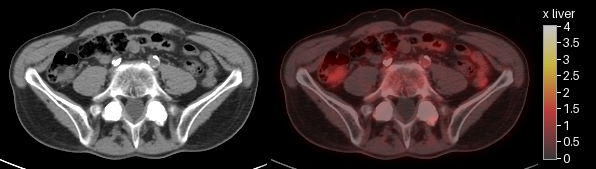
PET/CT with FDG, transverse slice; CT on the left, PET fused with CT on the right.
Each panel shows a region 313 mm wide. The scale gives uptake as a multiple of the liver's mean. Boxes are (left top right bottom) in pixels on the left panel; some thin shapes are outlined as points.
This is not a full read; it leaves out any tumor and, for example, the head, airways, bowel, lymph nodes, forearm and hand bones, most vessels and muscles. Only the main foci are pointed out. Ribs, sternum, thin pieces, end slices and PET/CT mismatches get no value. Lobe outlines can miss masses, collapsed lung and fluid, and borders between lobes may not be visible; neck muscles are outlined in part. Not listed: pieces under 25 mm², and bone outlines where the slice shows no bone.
Lower abdomen, at the iliac crests.
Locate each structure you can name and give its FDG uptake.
| Structure | Location | Uptake |
|---|---|---|
| left iliac artery | (148 55 159 67) | - |
| right iliac artery | (112 57 120 65) | - |
| right common iliac vein | (110 67 114 71) | - |
| left paraspinal muscles | (142 127 174 151) | about 0.4 x liver |
| right paraspinal muscles | (94 123 130 152) | about 0.3 x liver |
| left gluteus medius | outline 227,92 229,94 224,102 203,123 194,128 193,124 197,117 | - |
| right gluteus medius | outline 36,90 43,93 66,114 73,125 72,131 36,95 | - |
| left psoas muscle | (160 65 193 92) | about 0.4 x liver |
| right psoas muscle | (74 67 105 94) | about 0.3 x liver |
| right iliacus muscle | (59 94 67 99) | - |
| left iliac bone | outline 234,70 239,70 241,81 206,105 192,121 186,139 179,139 176,131 184,110 214,92 | about 0.3 x liver |
| right iliac bone | outline 28,69 33,69 52,92 84,111 91,129 87,143 80,140 78,130 68,114 27,81 25,76 | about 0.3 x liver |
| sacrum | (129 123 140 143) and (90 106 100 115) | - |
| vertebra | (94 65 169 101) and (109 110 119 120) and (147 110 160 120) | about 0.7 x liver |